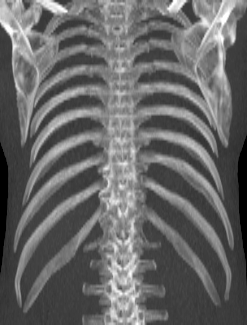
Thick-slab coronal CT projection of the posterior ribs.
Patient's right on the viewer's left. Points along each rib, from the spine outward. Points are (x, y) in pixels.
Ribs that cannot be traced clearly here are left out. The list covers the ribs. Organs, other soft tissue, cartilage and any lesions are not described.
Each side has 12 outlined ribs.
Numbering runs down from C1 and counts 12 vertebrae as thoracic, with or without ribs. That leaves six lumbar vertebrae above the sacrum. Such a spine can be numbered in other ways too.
Right rib 2: (68, 5)
Left rib 2: (169, 3) (188, 20)
Right rib 3: (67, 17) (46, 33)
Right rib 4: (88, 30) (67, 34)
Left rib 4: (146, 28) (167, 26)
Right rib 5: (89, 50) (69, 51)
Left rib 5: (148, 45) (168, 45)
Right rib 6: (91, 70) (70, 72) (50, 83)
Left rib 6: (149, 66) (170, 65) (190, 78)
Right rib 7: (91, 89) (70, 92) (49, 105)
Left rib 7: (150, 87) (170, 87) (191, 97)
Right rib 8: (91, 112) (70, 115) (50, 129)
Left rib 8: (149, 110) (170, 110) (191, 119)
Right rib 9: (91, 135) (71, 142) (51, 157)
Left rib 9: (150, 134) (171, 136) (192, 147)
Right rib 10: (92, 160) (72, 171) (51, 184)
Left rib 10: (150, 157) (172, 162) (193, 177)
Right rib 11: (93, 188) (72, 202) (51, 219)
Left rib 11: (152, 183) (172, 197) (193, 213)
Right rib 12: (93, 219) (72, 247) (51, 266)
Left rib 12: (151, 215) (172, 235) (192, 259)